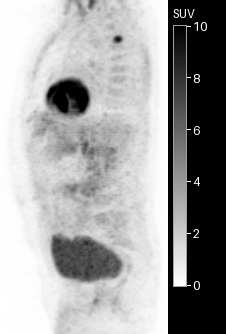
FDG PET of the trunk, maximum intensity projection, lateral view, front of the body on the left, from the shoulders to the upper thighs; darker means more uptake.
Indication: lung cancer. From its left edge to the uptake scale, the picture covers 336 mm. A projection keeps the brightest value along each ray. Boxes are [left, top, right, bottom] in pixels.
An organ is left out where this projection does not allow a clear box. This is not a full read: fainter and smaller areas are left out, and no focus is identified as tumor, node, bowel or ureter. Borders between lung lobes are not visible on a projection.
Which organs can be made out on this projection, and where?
Heart [33, 71, 102, 124]: peak over SUV 10, where the scale ends. Urinary bladder [45, 233, 128, 286]: peak SUV 8.4 in this picture. The kidney region is at [65, 147, 116, 207], peak SUV 5.4 in this picture.
A focus of increased uptake lies at the level of the chest, at [110, 34, 123, 44]; peak SUV 9.6 in this picture. There is a focus of increased uptake at the level of the lower neck (peak SUV 7.2 in this picture), at [86, 0, 99, 11]. Increased uptake at the level of the abdomen covers [78, 127, 94, 160] (peak SUV 7.1 in this picture). Increased uptake at the level of the abdomen covers [86, 147, 116, 163] (peak SUV 6.4 in this picture). Focal uptake at the level of the abdomen, at [55, 141, 79, 153]: peak SUV 5.7 in this picture. Focal uptake at the level of the lower neck, at [62, 0, 82, 17]: peak SUV 5.5 in this picture.
Further increased uptake at [63, 183, 82, 195] and [81, 181, 100, 196] (highest among them: peak SUV 5.9 in this picture) lies outside the named organs, though on this projection it may overlap them.